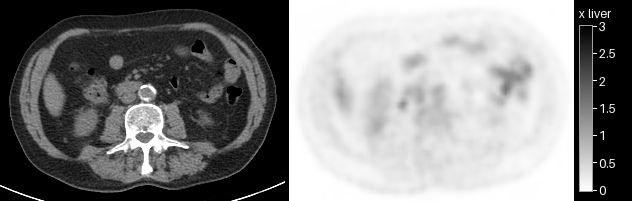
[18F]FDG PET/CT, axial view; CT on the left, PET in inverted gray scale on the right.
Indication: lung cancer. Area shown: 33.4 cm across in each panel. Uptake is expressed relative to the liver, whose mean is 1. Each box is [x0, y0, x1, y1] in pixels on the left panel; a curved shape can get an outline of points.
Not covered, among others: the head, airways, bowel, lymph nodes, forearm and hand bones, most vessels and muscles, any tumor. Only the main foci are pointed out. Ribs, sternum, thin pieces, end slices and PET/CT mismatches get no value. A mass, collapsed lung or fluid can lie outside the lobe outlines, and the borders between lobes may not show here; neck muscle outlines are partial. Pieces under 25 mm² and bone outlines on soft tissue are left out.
The slice passes through the abdomen.
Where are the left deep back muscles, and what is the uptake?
At [152, 149, 201, 180]; mean uptake 0.3 times the liver's.
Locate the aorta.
At [138, 84, 155, 100].
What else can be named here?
Right kidney: [74, 108, 97, 136]
Inferior vena cava: [121, 93, 136, 102]
Left kidney: [199, 112, 210, 124]
Right deep back muscles: [91, 154, 141, 181]; mean uptake 0.3 times the liver's
Liver: [43, 73, 64, 115]; mean uptake on this slice 0.9 times the whole liver's mean
Left psoas: [167, 105, 185, 138]; mean uptake 0.3 times the liver's
Vertebra: outline 139,104 157,107 162,115 161,133 187,147 169,145 162,150 152,144 147,152 149,168 144,173 144,152 139,145 107,153 125,140 125,115 130,108; mean uptake 0.7 times the liver's
Right psoas: [102, 107, 121, 141]; mean uptake 0.3 times the liver's